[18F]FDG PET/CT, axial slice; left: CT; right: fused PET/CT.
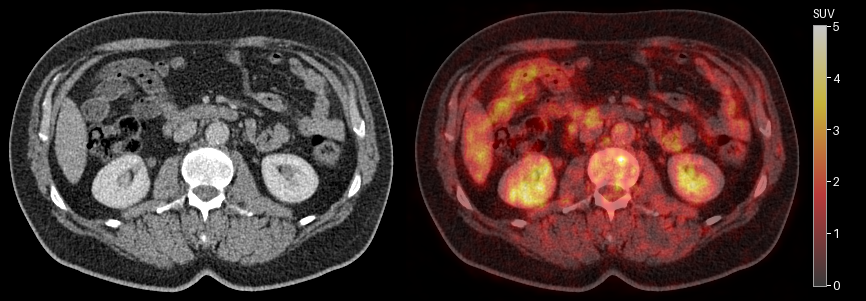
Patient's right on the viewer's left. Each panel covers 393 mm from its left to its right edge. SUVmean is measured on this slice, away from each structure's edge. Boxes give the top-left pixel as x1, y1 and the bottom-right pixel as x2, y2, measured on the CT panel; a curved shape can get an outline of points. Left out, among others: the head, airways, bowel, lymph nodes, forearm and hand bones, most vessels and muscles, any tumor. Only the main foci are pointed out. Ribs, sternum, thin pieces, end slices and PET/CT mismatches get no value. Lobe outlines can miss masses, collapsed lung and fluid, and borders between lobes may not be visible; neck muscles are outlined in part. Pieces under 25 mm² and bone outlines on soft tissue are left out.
Abdominal level.
| Structure | Location | Uptake |
|---|---|---|
| left kidney | x1=261 y1=153 x2=317 y2=202 | SUVmean 2.3 |
| right kidney | x1=92 y1=153 x2=149 y2=208 | SUVmean 2.8 |
| liver | x1=55 y1=98 x2=86 y2=182 | SUVmean 2.1 |
| aorta | x1=206 y1=121 x2=228 y2=143 | SUVmean 1.8 |
| inferior vena cava | x1=173 y1=121 x2=195 y2=142 | SUVmean 1.4 |
| left deep back muscles | x1=210 y1=212 x2=288 y2=262 | SUVmean 1.0 |
| right deep back muscles | x1=122 y1=210 x2=200 y2=262 | SUVmean 1.0 |
| left psoas | x1=232 y1=158 x2=257 y2=200 | SUVmean 1.4 |
| right psoas | x1=153 y1=158 x2=178 y2=197 | SUVmean 1.2 |
| vertebra | x1=181 y1=149 x2=233 y2=188 and outline 188,194 195,195 200,202 204,203 217,197 223,197 223,199 218,207 210,208 207,211 204,219 200,209 190,204 and x1=157 y1=200 x2=181 y2=211 | SUVmean 2.3 |
| right ribs | x1=39 y1=133 x2=46 y2=139 and x1=50 y1=186 x2=65 y2=208 and x1=106 y1=220 x2=118 y2=226 | - |
| left ribs | x1=353 y1=121 x2=363 y2=134 and x1=349 y1=175 x2=360 y2=195 and x1=301 y1=216 x2=314 y2=223 | - |
Increased uptake in or close to the right kidney lies at x1=117 y1=193 x2=123 y2=200; peak SUV 4.3 in this picture.